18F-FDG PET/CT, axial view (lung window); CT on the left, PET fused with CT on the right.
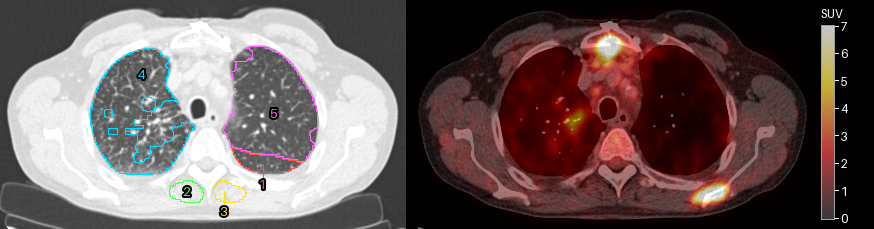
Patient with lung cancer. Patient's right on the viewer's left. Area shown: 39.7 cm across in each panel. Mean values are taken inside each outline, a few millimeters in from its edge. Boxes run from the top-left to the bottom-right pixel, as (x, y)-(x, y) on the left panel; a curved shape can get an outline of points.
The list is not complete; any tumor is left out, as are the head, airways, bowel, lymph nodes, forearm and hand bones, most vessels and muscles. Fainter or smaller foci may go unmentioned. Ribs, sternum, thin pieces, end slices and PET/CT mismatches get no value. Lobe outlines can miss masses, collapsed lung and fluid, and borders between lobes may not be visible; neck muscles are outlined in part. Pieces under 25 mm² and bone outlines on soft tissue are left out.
Chest.
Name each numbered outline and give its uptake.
1: lower lobe of the left lung, mean SUV 0.9
2: right paraspinal muscles, mean SUV 0.9
3: left paraspinal muscles, mean SUV 0.7
4: upper lobe of the right lung, mean SUV 1.3
5: upper lobe of the left lung, mean SUV 0.7
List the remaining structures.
Left scapula: outline (357, 126) (363, 126) (364, 131) (348, 142) (346, 157) (322, 180) (317, 190) (293, 205) (296, 194) (316, 184) (343, 157) (347, 131) (350, 127)
Right scapula: outline (44, 129) (58, 129) (67, 162) (96, 188) (114, 194) (118, 202) (108, 196) (85, 196) (87, 183) (65, 163) (60, 143) (55, 138) (46, 138)
Sternum: (170, 22)-(229, 50)
Vertebrae (parts of two levels): (190, 128)-(226, 159) and outline (188, 170) (198, 170) (204, 174) (212, 173) (214, 170) (226, 170) (226, 172) (213, 182) (208, 195) (205, 186) (191, 176) and (231, 179)-(239, 184); mean SUV 2.4
Right ribs: (109, 42)-(146, 65) and (83, 114)-(92, 154) and (99, 168)-(128, 188) and (153, 168)-(182, 184)
Left ribs: (250, 34)-(283, 53) and (317, 94)-(325, 127) and (307, 142)-(323, 171) and outline (228, 154) (234, 166) (252, 175) (291, 184) (276, 189) (250, 186) (227, 166)
There is a focus of increased uptake in the chest, near the midline, next to the sternum (peak above the display maximum of SUV 7), at (182, 34)-(221, 68). A focus of increased uptake lies in the chest, left of the midline, at (281, 181)-(319, 204); peak above the display maximum of SUV 7. Focal uptake in the right lung field, in or next to the upper lobe of the right lung, at (153, 108)-(177, 134): SUV up to 4.9 here.